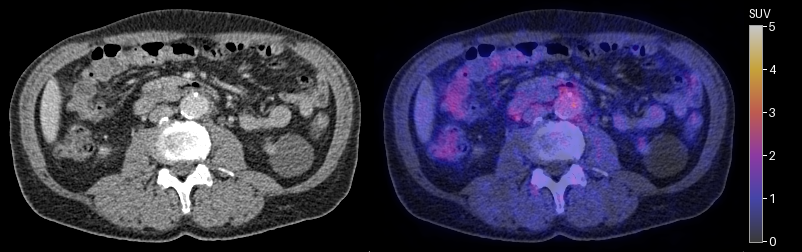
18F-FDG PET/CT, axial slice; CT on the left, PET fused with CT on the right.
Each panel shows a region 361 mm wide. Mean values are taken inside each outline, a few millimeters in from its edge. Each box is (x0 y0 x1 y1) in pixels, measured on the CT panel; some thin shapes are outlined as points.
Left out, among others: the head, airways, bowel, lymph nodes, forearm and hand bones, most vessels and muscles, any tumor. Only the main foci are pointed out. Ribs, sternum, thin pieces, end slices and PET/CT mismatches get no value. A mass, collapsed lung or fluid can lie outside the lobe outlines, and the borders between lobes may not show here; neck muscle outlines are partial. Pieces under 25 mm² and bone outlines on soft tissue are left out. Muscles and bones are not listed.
Abdominal level.
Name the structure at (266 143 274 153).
Left kidney.
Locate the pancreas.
At (143 78 170 91).
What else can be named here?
IVC: (149 104 173 120); mean SUV 1.4
Aorta: (178 94 208 117); mean SUV 1.8
Right kidney: (100 147 110 154)
Liver: (40 78 60 142)